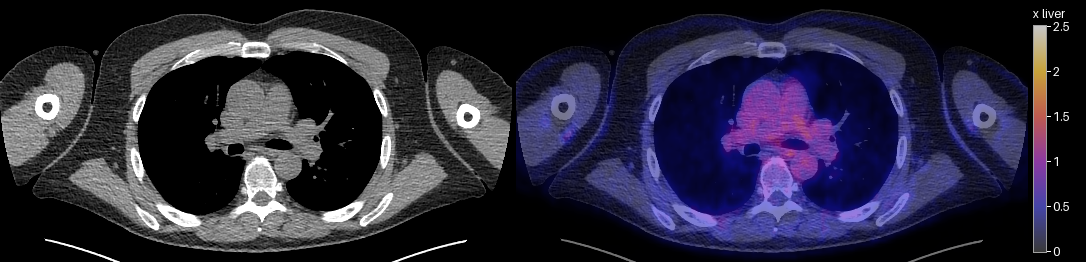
[18F]FDG PET/CT, axial slice; left: CT; right: fused PET/CT.
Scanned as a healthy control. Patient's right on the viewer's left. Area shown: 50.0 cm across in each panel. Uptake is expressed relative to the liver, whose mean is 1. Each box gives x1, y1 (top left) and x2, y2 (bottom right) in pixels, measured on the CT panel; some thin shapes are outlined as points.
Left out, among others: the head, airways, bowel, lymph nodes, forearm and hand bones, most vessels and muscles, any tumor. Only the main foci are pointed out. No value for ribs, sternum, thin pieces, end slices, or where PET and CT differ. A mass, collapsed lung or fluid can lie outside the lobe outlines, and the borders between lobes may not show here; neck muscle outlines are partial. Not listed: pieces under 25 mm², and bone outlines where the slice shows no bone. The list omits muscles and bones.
The slice passes through the chest.
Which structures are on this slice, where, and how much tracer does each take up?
Left lower lobe, x1=287 y1=159 x2=374 y2=209, mean uptake 0.3 times the liver's. Right lower lobe x1=152 y1=156 x2=243 y2=214: mean uptake 0.3 times the liver's. Left upper lobe, x1=262 y1=52 x2=381 y2=167, mean uptake 0.2 times the liver's. Right upper lobe, x1=138 y1=56 x2=258 y2=180, mean uptake 0.2 times the liver's. Aorta, x1=227 y1=79 x2=263 y2=117 and x1=275 y1=150 x2=301 y2=178, mean uptake 0.9 times the liver's. Pulmonary artery, outline 275,82 285,83 290,90 288,124 316,143 320,148 316,158 301,153 279,129 268,130 251,139 223,141 220,138 224,131 237,130 260,112 269,88, mean uptake 0.9 times the liver's.